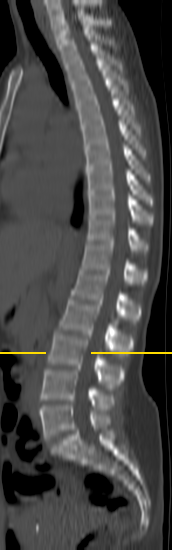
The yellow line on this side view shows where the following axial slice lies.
The line crosses the L3 vertebral body.
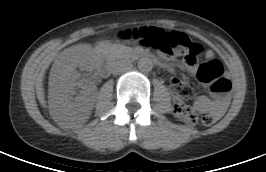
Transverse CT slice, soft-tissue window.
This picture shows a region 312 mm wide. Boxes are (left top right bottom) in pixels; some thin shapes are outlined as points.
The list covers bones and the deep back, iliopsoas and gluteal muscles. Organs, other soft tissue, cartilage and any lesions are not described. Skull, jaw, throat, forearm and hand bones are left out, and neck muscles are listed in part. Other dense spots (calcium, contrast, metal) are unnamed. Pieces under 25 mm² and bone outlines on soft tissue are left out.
[{"structure": "part of L2", "location": "(130 126 135 139) and (121 114 128 123) and (136 115 143 123)"}, {"structure": "L3 vertebra", "location": "(101 72 152 124)"}, {"structure": "left deep back muscles", "location": "(139 121 185 149)"}, {"structure": "right deep back muscles", "location": "(80 121 127 149)"}, {"structure": "left psoas", "location": "(153 80 171 113)"}, {"structure": "right psoas", "location": "(96 82 112 112)"}]